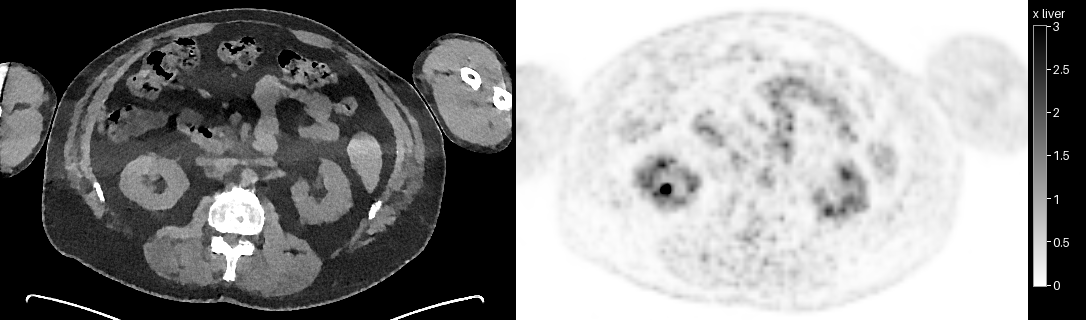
FDG PET/CT, transverse slice; left: CT; right: PET, darker meaning more uptake.
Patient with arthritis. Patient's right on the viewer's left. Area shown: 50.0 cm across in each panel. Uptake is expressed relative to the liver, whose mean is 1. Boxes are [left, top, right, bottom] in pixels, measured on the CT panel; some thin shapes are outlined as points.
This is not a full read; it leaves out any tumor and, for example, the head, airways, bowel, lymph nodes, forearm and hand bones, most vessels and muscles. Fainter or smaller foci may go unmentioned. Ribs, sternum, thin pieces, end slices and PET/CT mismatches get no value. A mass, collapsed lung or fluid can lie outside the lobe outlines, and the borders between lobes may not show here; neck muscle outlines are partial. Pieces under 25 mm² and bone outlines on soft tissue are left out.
The slice passes through the abdomen.
[{"structure": "left kidney", "location": "[293, 160, 352, 222]", "uptake": "mean uptake 1.4 times the liver's"}, {"structure": "right kidney", "location": "[120, 154, 188, 209]", "uptake": "mean uptake 1.4 times the liver's"}, {"structure": "pancreas", "location": "[212, 126, 235, 153]", "uptake": "mean uptake 0.5 times the liver's"}, {"structure": "spleen", "location": "[348, 134, 381, 189]", "uptake": "mean uptake 0.7 times the liver's"}, {"structure": "aorta", "location": "[239, 169, 257, 186]", "uptake": "mean uptake 1.1 times the liver's"}, {"structure": "inferior vena cava", "location": "[212, 158, 232, 171]"}, {"structure": "left deep back muscles", "location": "[238, 248, 316, 292]", "uptake": "mean uptake 0.4 times the liver's"}, {"structure": "right deep back muscles", "location": "[147, 241, 223, 281]", "uptake": "mean uptake 0.4 times the liver's"}, {"structure": "left psoas", "location": "[266, 208, 280, 240]"}, {"structure": "right psoas", "location": "[191, 202, 205, 234]", "uptake": "mean uptake 0.3 times the liver's"}, {"structure": "vertebrae (parts of two levels)", "location": "[209, 192, 263, 235] and [210, 236, 221, 249] and outline 219,241 232,250 238,246 248,246 251,252 249,255 238,255 235,259 234,280 222,278 227,269 227,259 223,252 213,251 and [245, 243, 255, 251]", "uptake": "mean uptake 0.5 times the liver's"}, {"structure": "right rib", "location": "[95, 184, 103, 203]"}, {"structure": "left rib", "location": "[368, 202, 380, 220]"}]
On PET there is increased uptake at [310, 208, 315, 214] and [327, 171, 333, 178], in or next to the left kidney (brightest of these: peak uptake 2.4 times the liver's mean). Increased uptake in or close to the right kidney lies at [138, 183, 155, 196] and [141, 161, 149, 167]; highest among them: peak over 3 x liver, where the scale ends.